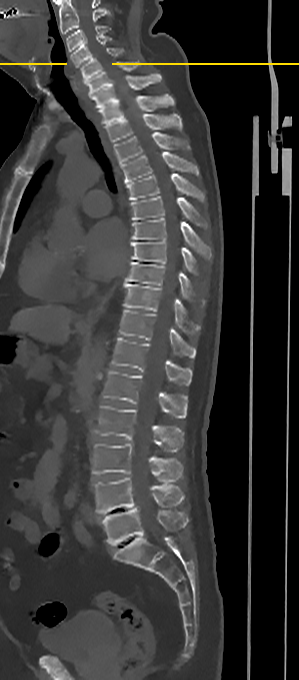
The yellow line on this side view shows where the following axial slice lies.
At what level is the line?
The line crosses the C5 vertebral body.
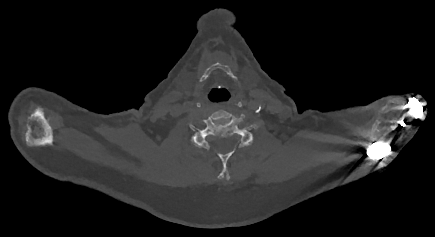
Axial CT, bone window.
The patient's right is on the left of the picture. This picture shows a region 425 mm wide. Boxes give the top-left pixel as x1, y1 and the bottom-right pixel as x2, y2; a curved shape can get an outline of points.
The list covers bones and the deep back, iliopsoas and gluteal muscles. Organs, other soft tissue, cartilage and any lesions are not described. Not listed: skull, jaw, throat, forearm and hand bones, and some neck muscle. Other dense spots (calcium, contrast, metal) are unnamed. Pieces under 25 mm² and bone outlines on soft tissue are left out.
On this slice:
- Part of C4: x1=212 y1=112 x2=228 y2=117
- C5 vertebra: x1=198 y1=115 x2=245 y2=137 and x1=244 y1=124 x2=256 y2=129 and x1=189 y1=124 x2=197 y2=131
- Part of C6: outline 195,135 202,136 215,152 223,156 231,152 243,136 251,135 251,143 243,143 226,163 228,182 223,177 217,178 220,161 208,146 197,145 192,140
- Right scapula: x1=25 y1=101 x2=54 y2=151
- Left deep back muscles (part): x1=233 y1=154 x2=253 y2=177
- Right deep back muscles (part): x1=186 y1=159 x2=212 y2=178